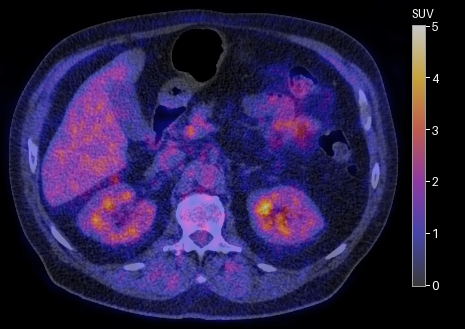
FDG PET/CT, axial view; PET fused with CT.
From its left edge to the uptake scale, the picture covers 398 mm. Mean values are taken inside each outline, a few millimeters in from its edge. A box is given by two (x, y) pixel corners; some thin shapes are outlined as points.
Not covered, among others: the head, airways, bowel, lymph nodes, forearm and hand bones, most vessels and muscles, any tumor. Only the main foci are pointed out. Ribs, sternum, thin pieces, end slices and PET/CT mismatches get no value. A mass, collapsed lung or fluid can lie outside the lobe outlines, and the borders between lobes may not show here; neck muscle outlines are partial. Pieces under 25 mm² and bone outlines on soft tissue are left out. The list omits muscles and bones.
Abdominal level.
Left adrenal gland at (244, 166)-(259, 174). Gallbladder (110, 82)-(147, 138): SUVmean 1.2. The left kidney is at (247, 186)-(323, 245), SUVmean 2.0. Right kidney, (77, 182)-(156, 243), SUVmean 2.2. The liver is at (42, 49)-(144, 205), SUVmean 1.9. Pancreas (187, 102)-(213, 125): SUVmean 1.3. Stomach (159, 29)-(227, 106): SUVmean 0.1. The aorta is at (196, 164)-(223, 188), SUVmean 1.7. Inferior vena cava, (153, 147)-(183, 169), SUVmean 1.5. Portal and splenic vein (184, 122)-(216, 138): SUVmean 1.5.
On PET there is increased uptake at (262, 204)-(269, 212), in or next to the left kidney (peak SUV 4.7 in this picture).